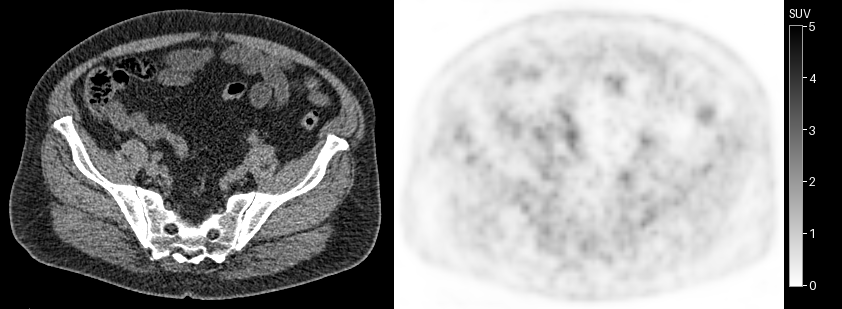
[18F]FDG PET/CT, transverse slice; left: CT; right: PET, darker meaning more uptake.
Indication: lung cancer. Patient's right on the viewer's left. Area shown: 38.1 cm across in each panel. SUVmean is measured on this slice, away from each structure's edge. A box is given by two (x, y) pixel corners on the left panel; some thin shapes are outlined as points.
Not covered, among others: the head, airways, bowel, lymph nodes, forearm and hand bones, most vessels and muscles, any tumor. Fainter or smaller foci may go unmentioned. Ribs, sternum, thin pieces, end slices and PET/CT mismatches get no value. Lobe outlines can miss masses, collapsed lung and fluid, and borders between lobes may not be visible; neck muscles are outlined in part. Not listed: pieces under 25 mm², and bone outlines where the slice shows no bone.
The slice passes through the pelvis.
Outlined structures:
Left iliac artery: (248, 134)-(258, 145)
Right iliac artery: (151, 151)-(161, 161)
Left iliac vein: (231, 165)-(247, 179)
Right iliac vein: (145, 162)-(158, 174)
Right deep back muscles: (168, 260)-(176, 264)
Left gluteus maximus: (230, 228)-(329, 276); SUVmean 0.6
Right gluteus maximus: (50, 205)-(144, 270); SUVmean 0.6
Left gluteus medius: outline (341, 162) (349, 166) (350, 181) (340, 204) (312, 224) (279, 234) (264, 233) (264, 226) (277, 211) (320, 189); SUVmean 0.7
Right gluteus medius: outline (45, 152) (50, 152) (80, 185) (112, 202) (121, 212) (122, 221) (105, 218) (59, 199) (45, 184) (42, 173); SUVmean 0.6
Left gluteus minimus: (317, 178)-(326, 188)
Right gluteus minimus: outline (56, 137) (66, 143) (73, 161) (79, 170) (95, 183) (95, 187) (77, 179) (63, 165); SUVmean 0.7
Left iliopsoas: (245, 138)-(323, 191); SUVmean 0.8
Right iliopsoas: (80, 134)-(147, 182); SUVmean 0.6
Left ilium: outline (328, 134) (343, 138) (347, 147) (337, 150) (329, 158) (320, 181) (277, 205) (246, 244) (237, 250) (237, 229) (253, 202) (253, 195) (257, 192) (281, 194) (303, 180) (321, 159); SUVmean 1.2
Right ilium: outline (67, 115) (72, 117) (73, 128) (93, 165) (113, 182) (135, 188) (146, 220) (143, 242) (137, 238) (113, 195) (83, 173) (74, 162) (70, 143) (54, 127) (56, 120); SUVmean 1.1
Sacrum: (137, 189)-(252, 262); SUVmean 1.1